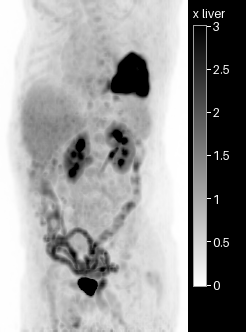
FDG PET of the trunk, maximum intensity projection, left anterior oblique view, rotated 45°, from the shoulders to the upper thighs; darker means more uptake.
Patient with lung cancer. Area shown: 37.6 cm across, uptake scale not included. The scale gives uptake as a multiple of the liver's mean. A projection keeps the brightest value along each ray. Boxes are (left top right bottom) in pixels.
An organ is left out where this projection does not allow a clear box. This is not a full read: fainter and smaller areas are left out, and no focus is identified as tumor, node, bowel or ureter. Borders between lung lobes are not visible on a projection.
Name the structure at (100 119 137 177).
Left kidney, peak over 3 x liver, where the scale ends.
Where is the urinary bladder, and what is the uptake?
At (68 259 99 297); peak over 3 x liver, where the scale ends.
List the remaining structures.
Liver: (19 85 88 180); projected value about 1.2 x the liver's mean
Right kidney: (59 131 92 190); peak over 3 x liver, where the scale ends
Increased uptake in the chest, left of the midline covers (107 51 151 97) (peak over 3 x liver, where the scale ends).
Further increased uptake at (70 229 93 249), (103 251 110 272), (97 279 106 290), (84 256 90 269) and (93 266 106 272) (highest among them: peak over 3 x liver, where the scale ends) lies outside the named organs, though on this projection it may overlap them. There is also increased uptake at (48 236 77 265) on this projection (peak over 3 x liver, where the scale ends).